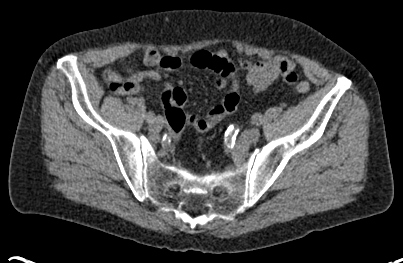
Axial CT, soft-tissue window.
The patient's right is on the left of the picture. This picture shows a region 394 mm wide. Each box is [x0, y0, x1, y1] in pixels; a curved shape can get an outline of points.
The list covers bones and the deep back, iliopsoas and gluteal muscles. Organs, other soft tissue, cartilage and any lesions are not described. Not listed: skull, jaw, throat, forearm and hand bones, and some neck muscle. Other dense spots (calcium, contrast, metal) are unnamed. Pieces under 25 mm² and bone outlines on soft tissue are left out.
The slice passes through the pelvis.
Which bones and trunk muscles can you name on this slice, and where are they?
Left ilium: outline 339,76 345,76 349,86 335,103 322,134 295,152 271,185 249,205 250,172 256,155 267,144 302,127 336,85. Right ilium: outline 67,55 75,56 89,102 98,114 118,129 131,132 140,141 143,190 140,200 125,180 109,138 76,109 72,84 58,68 58,60. Sacrum: [142, 141, 254, 228]. The left deep back muscles are at [209, 221, 226, 232]. Right deep back muscles: [156, 210, 186, 228]. Left gluteus maximus: [241, 186, 352, 229]. Right gluteus maximus at [50, 163, 151, 225]. Left gluteus medius: [281, 106, 365, 185]. Right gluteus medius: [41, 93, 117, 174]. Left gluteus minimus at outline 344,93 352,96 354,108 343,118 331,142 298,157 299,150 323,134 336,103. Right gluteus minimus at outline 58,75 63,76 68,84 72,105 103,136 106,146 96,142 65,115 56,85. Left iliopsoas at outline 327,83 332,83 332,88 302,125 283,137 270,139 259,123 267,110 272,107 288,109. Right iliopsoas at [84, 76, 145, 129].